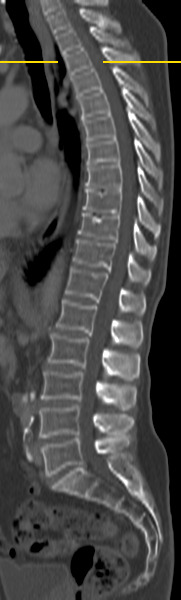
Sagittal CT along the spine; the yellow line, broken over the vertebra, marks the level of the next picture.
Level: T3.
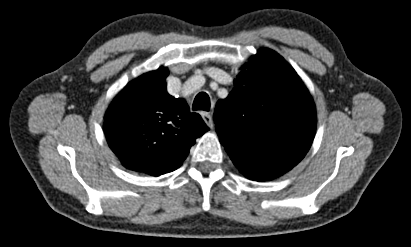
Transverse CT slice, soft-tissue window.
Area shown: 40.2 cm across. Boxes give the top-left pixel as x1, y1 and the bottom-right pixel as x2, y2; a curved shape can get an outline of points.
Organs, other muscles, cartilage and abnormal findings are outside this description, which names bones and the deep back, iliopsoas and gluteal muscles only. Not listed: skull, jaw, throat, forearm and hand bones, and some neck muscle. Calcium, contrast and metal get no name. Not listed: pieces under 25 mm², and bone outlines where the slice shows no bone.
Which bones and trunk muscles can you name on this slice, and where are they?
| Structure | Location |
|---|---|
| T3 vertebra | x1=193 y1=133 x2=221 y2=162 and outline 222,173 223,176 210,184 209,193 207,194 209,208 202,208 204,190 201,183 194,179 193,175 194,177 210,178 |
| part of T4 | x1=224 y1=180 x2=240 y2=193 and x1=170 y1=177 x2=187 y2=188 and x1=188 y1=167 x2=200 y2=176 and x1=210 y1=170 x2=223 y2=176 |
| left 1st rib | x1=248 y1=47 x2=255 y2=52 |
| left 2nd rib | x1=291 y1=63 x2=314 y2=92 |
| left 3rd rib | x1=313 y1=127 x2=321 y2=154 |
| left 4th rib | outline 231,174 247,182 289,182 281,188 265,189 264,191 243,189 |
| right 1st rib | x1=133 y1=45 x2=178 y2=76 |
| right 2nd rib | x1=107 y1=75 x2=126 y2=99 |
| right 3rd rib | x1=96 y1=124 x2=103 y2=145 |
| right 4th rib | x1=113 y1=167 x2=184 y2=185 |
| sternum | x1=178 y1=40 x2=241 y2=62 |
| left scapula | outline 340,147 352,147 353,151 340,160 334,177 316,195 315,211 305,213 298,207 263,205 264,202 302,197 316,190 332,174 |
| right scapula | outline 59,145 73,149 76,171 90,187 131,194 105,198 101,201 101,212 89,211 88,194 73,175 69,161 58,151 |
| left deep back muscles | x1=211 y1=184 x2=240 y2=208 |
| right deep back muscles | x1=168 y1=183 x2=200 y2=208 |